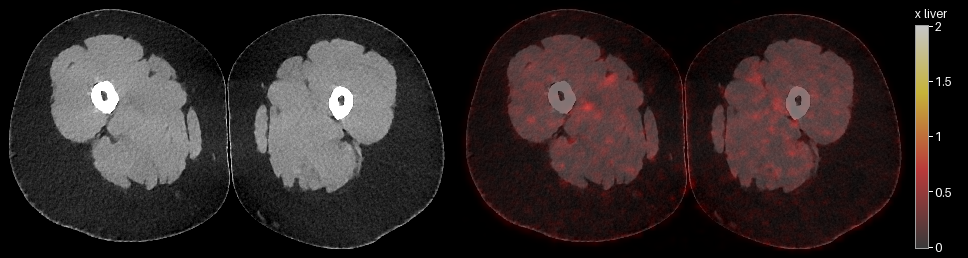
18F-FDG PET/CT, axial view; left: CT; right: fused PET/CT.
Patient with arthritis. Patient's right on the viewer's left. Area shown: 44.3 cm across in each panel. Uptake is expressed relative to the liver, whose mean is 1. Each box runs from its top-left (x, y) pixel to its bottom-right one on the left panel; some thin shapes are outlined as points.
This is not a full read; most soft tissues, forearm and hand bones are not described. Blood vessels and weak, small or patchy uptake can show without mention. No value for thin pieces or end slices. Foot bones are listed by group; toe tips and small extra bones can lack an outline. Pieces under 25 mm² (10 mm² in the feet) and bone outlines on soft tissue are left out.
Thighs.
| Structure | Location | Uptake |
|---|---|---|
| left femur | (329, 85) to (354, 117) | mean uptake 0.1 times the liver's |
| right femur | (91, 80) to (117, 111) | mean uptake 0.1 times the liver's |